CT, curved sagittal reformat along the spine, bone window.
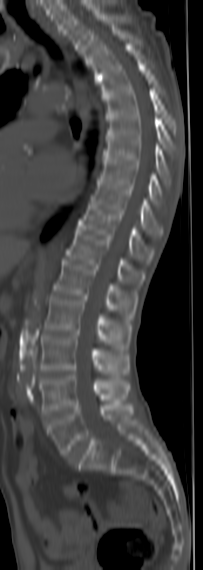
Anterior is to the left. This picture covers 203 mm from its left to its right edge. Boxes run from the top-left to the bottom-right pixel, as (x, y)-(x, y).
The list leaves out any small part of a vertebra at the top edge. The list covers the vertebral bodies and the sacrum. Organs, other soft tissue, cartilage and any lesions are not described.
Vertebral levels from the top down:
- C7: (43, 0)-(54, 10) (cut by the top edge)
- T1: (54, 9)-(71, 25)
- T2: (68, 23)-(87, 41)
- T3: (81, 35)-(102, 59)
- T4: (92, 54)-(118, 74)
- T5: (100, 70)-(129, 94)
- T6: (107, 94)-(137, 114)
- T7: (109, 115)-(140, 134)
- T8: (104, 138)-(141, 159)
- T9: (103, 160)-(137, 184)
- T10: (92, 185)-(129, 209)
- T11: (81, 208)-(120, 235)
- T12: (69, 235)-(108, 264)
- L1: (56, 265)-(94, 294)
- L2: (46, 300)-(83, 329)
- L3: (41, 340)-(76, 369)
- L4: (40, 375)-(78, 409)
- L5: (51, 415)-(86, 450)
- Sacrum and coccyx: (77, 425)-(183, 559)